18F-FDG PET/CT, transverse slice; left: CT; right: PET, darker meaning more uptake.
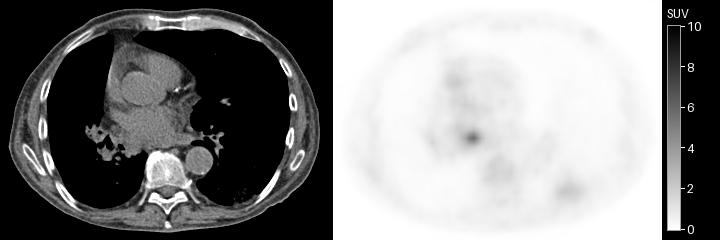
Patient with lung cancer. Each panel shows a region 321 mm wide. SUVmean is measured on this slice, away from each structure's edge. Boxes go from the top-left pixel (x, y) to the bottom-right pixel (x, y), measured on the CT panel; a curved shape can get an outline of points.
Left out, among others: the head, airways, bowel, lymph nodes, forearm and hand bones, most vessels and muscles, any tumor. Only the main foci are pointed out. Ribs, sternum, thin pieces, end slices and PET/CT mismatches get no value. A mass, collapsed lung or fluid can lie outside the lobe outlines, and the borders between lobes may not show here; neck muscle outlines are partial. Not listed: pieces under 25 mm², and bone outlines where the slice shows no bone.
The slice passes through the chest.
[{"structure": "left lower lobe", "location": "(196, 121) to (286, 203)", "uptake": "SUVmean 0.4"}, {"structure": "right lower lobe", "location": "(50, 129) to (146, 206) and (104, 140) to (110, 146)", "uptake": "SUVmean 0.2"}, {"structure": "right middle lobe", "location": "(48, 72) to (106, 140) and (90, 40) to (110, 69)", "uptake": "SUVmean 0.2"}, {"structure": "left upper lobe", "location": "(136, 30) to (289, 129)", "uptake": "SUVmean 0.1"}, {"structure": "left atrium", "location": "(124, 104) to (177, 140)", "uptake": "SUVmean 1.1 outside the focus"}, {"structure": "right atrium", "location": "(108, 74) to (118, 97)"}, {"structure": "aorta", "location": "(122, 72) to (163, 105) and (185, 146) to (212, 174)", "uptake": "SUVmean 0.9"}, {"structure": "junction of the right ventricular outflow tract and the main pulmonary artery", "location": "(144, 54) to (180, 85)", "uptake": "SUVmean 0.7"}, {"structure": "left deep back muscles", "location": "(173, 204) to (213, 223)", "uptake": "SUVmean 0.6"}, {"structure": "right deep back muscles", "location": "(131, 206) to (163, 223)", "uptake": "SUVmean 0.6"}, {"structure": "left scapula", "location": "(290, 151) to (303, 169)"}, {"structure": "right scapula", "location": "(23, 145) to (44, 173)"}, {"structure": "sternum", "location": "(153, 17) to (188, 29)"}, {"structure": "vertebra", "location": "(147, 152) to (186, 188) and (148, 195) to (187, 213)", "uptake": "SUVmean 1.4"}, {"structure": "right ribs", "location": "(65, 32) to (87, 53) and (41, 80) to (49, 100) and (39, 118) to (46, 139) and (44, 152) to (53, 174) and (56, 184) to (80, 210)"}, {"structure": "left ribs", "location": "(251, 35) to (258, 40) and (279, 60) to (290, 76) and (290, 94) to (297, 109) and (285, 129) to (292, 148) and (255, 172) to (278, 203) and (185, 181) to (189, 191)"}]
Focal uptake at the edge of the left atrium, at (128, 134) to (144, 145): peak SUV 5.7 in this picture.